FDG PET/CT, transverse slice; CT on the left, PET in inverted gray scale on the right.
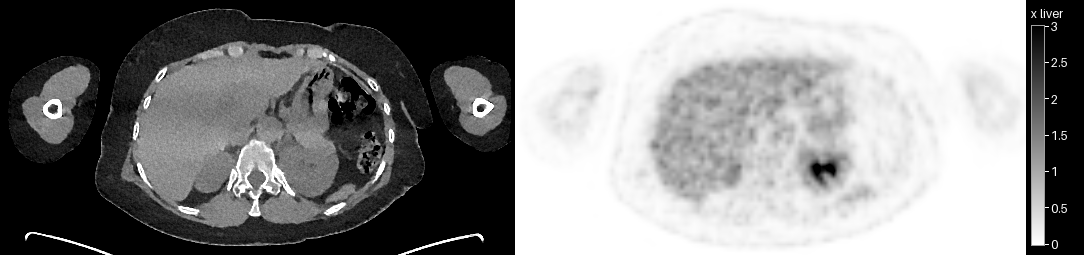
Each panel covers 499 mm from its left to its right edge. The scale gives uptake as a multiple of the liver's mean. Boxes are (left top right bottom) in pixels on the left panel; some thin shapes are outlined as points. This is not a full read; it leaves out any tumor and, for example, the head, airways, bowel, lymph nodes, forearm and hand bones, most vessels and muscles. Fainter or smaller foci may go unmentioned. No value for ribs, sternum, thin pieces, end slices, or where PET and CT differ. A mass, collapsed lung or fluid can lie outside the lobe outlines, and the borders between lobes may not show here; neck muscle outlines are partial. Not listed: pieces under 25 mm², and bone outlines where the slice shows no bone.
Abdomen.
Left adrenal gland at (286 133 293 140). Left kidney (284 145 339 195): mean uptake 1.6 times the liver's. Right kidney at (195 152 231 192). Liver, (139 56 320 200), mean uptake on this slice 1.0 times the whole liver's mean. The pancreas is at outline 289,106 293,106 301,124 330,139 334,151 301,143 287,118, mean uptake 0.8 times the liver's. Spleen: (332 185 354 200). Stomach, (294 64 334 132), mean uptake 0.7 times the liver's. Aorta, (257 118 280 140), mean uptake 0.8 times the liver's. Inferior vena cava (226 121 248 143): mean uptake 1.0 times the liver's. Left deep back muscles (262 196 310 221): mean uptake 0.2 times the liver's. The right deep back muscles are at (205 196 249 223), mean uptake 0.3 times the liver's. The left humerus is at (473 98 494 117), mean uptake 0.1 times the liver's. Right humerus, (42 98 61 118), mean uptake 0.1 times the liver's. Vertebrae (parts of two levels), (232 141 279 195) and (249 198 260 215), mean uptake 0.5 times the liver's. Right ribs at (156 68 165 81) and (143 96 150 107) and (134 123 138 139) and (137 163 150 186) and (227 170 236 189) and (179 207 198 213). Left ribs: (368 79 376 90) and (384 103 389 113) and (388 130 393 142) and (373 162 384 183) and (276 170 295 195) and (323 202 344 215).
On PET there is increased uptake at (295 161 321 182), in or next to the left kidney (peak over 3 x liver, where the scale ends).